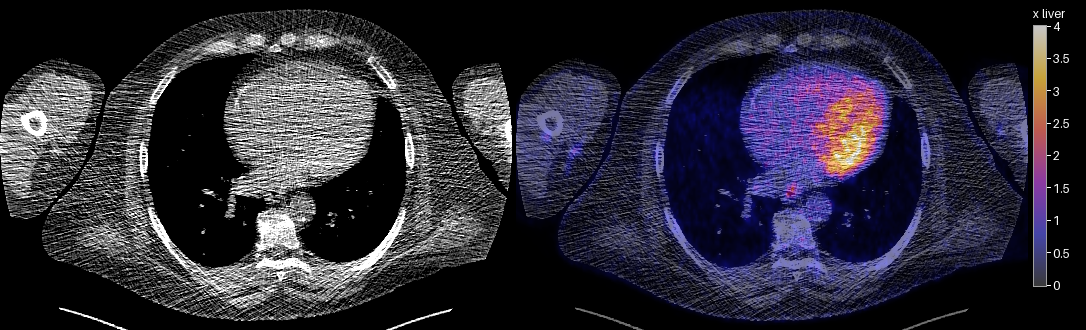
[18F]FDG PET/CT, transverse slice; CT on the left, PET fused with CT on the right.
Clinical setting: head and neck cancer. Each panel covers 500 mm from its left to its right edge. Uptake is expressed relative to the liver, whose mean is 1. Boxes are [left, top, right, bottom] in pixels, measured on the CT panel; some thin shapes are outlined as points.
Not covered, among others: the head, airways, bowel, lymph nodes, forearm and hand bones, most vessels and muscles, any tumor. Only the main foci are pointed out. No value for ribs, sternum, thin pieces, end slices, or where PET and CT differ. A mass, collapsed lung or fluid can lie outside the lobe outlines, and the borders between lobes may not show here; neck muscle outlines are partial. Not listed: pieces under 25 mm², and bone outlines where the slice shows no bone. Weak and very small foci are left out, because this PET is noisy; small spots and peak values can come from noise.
Chest.
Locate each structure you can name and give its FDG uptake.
| Structure | Location | Uptake |
|---|---|---|
| left lower lobe | [301, 159, 403, 262] | mean uptake 0.2 times the liver's |
| right lower lobe | [153, 159, 264, 267] | mean uptake 0.3 times the liver's |
| right middle lobe | [147, 56, 252, 196] | mean uptake 0.3 times the liver's |
| left upper lobe | [362, 97, 403, 165] and [373, 79, 381, 87] | mean uptake 0.2 times the liver's |
| myocardium | outline 349,79 364,82 370,90 372,131 364,151 352,165 338,174 319,177 309,170 328,166 341,158 359,135 365,114 362,90 348,89 329,101 315,118 299,127 291,139 290,148 285,141 286,125 306,102 | mean uptake 1.8 times the liver's |
| left atrium | [262, 152, 308, 185] | mean uptake 0.8 times the liver's |
| right atrium | [225, 95, 282, 157] | mean uptake 1.0 times the liver's |
| left ventricle | [291, 89, 364, 169] | mean uptake 2.6 times the liver's |
| right ventricle | [246, 62, 350, 134] | mean uptake 1.1 times the liver's |
| aorta | [288, 195, 315, 224] | mean uptake 0.8 times the liver's |
| left deep back muscles | [286, 269, 330, 289] | mean uptake 0.4 times the liver's |
| right deep back muscles | [223, 269, 275, 292] | mean uptake 0.3 times the liver's |
| left humerus | [504, 120, 511, 143] | - |
| right humerus | [20, 110, 46, 136] | mean uptake 0.4 times the liver's |
| sternum | [270, 44, 279, 51] | - |
| vertebrae (parts of two levels) | [262, 217, 297, 248] and [257, 258, 310, 271] and [277, 272, 284, 279] | - |
| right ribs | [150, 76, 169, 103] and [139, 145, 147, 176] and [149, 209, 184, 265] | - |
| left ribs | [379, 70, 395, 88] and [405, 134, 414, 168] and outline 402,210 404,214 399,229 377,260 369,266 353,269 368,260 388,235 | - |